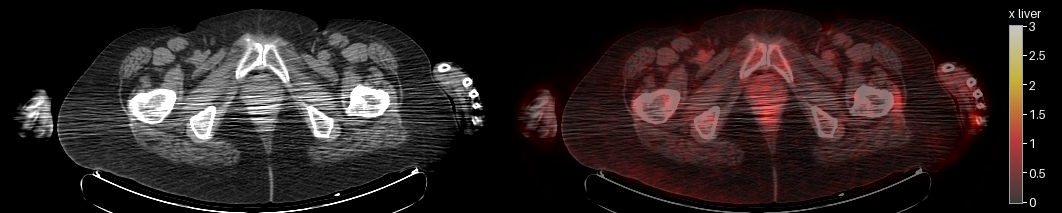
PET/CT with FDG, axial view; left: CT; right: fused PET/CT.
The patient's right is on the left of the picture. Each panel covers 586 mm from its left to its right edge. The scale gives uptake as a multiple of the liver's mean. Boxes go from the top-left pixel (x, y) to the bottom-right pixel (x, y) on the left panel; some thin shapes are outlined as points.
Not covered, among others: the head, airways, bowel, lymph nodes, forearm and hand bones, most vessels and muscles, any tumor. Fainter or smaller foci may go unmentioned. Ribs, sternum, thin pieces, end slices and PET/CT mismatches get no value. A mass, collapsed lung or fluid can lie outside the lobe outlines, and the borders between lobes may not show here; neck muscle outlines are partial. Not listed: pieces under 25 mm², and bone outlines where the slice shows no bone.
The slice passes through the pelvis.
| Structure | Location | Uptake |
|---|---|---|
| left gluteus maximus | (311, 120) to (402, 162) | about 0.2 x liver |
| right gluteus maximus | (134, 125) to (237, 164) | about 0.3 x liver |
| left iliopsoas muscle | (344, 71) to (359, 87) | about 0.2 x liver |
| right iliopsoas muscle | (165, 66) to (181, 88) | about 0.4 x liver |
| left pubis | (263, 41) to (288, 84) | about 0.7 x liver |
| left ischium | (306, 106) to (333, 137) | about 0.3 x liver |
| right pubis | (236, 37) to (261, 79) | about 0.7 x liver |
| right ischium | (190, 106) to (214, 140) | about 0.5 x liver |
| left femur | (347, 85) to (390, 117) | about 0.3 x liver |
| right femur | (129, 89) to (176, 123) | about 0.4 x liver |